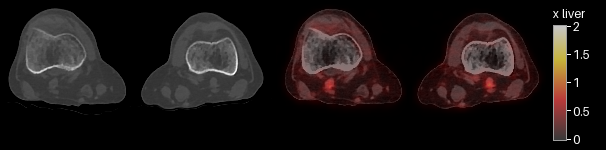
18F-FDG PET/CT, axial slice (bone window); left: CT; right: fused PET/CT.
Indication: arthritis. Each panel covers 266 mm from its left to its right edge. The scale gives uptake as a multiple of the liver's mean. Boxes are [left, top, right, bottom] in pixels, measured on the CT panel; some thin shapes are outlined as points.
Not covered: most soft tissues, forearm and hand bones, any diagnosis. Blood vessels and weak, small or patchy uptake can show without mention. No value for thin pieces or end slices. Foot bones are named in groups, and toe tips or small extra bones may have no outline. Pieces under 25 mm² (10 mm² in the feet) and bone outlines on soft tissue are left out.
Level of the knees.
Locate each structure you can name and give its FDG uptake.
[{"structure": "left femur", "location": "[184, 36, 238, 75]", "uptake": "about 0.1 x liver"}, {"structure": "right femur", "location": "[26, 27, 86, 72]", "uptake": "about 0.1 x liver"}]